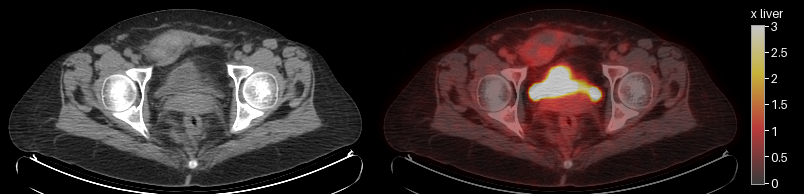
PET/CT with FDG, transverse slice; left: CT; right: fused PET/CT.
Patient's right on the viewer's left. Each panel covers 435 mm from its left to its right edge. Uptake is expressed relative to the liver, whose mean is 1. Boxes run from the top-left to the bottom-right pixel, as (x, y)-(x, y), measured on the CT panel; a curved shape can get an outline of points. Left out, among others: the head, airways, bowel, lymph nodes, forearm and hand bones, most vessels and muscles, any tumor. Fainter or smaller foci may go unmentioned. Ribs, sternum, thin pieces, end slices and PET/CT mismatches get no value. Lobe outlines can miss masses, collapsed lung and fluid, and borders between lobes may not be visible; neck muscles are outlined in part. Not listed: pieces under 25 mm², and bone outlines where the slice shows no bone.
The slice passes through the pelvis.
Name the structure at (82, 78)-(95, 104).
Right gluteus minimus.
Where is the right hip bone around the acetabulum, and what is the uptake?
At (114, 69)-(150, 135); mean uptake 0.6 times the liver's.
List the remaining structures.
Right iliopsoas: (101, 50)-(126, 68); mean uptake 0.3 times the liver's
Left femoral artery: (243, 44)-(251, 52)
Right femur: (101, 74)-(135, 111); mean uptake 0.2 times the liver's
Left gluteus maximus: outline (304, 104) (309, 104) (316, 116) (316, 123) (311, 128) (217, 163) (209, 161) (210, 153) (218, 147) (280, 120); mean uptake 0.3 times the liver's
Coccyx or lowest sacrum: (188, 161)-(196, 167)
Right external iliac or femoral artery: (124, 49)-(131, 56)
Urinary bladder: (156, 63)-(214, 96); peak over 3 x liver, where the scale ends
Left femur: (243, 71)-(277, 110); mean uptake 0.2 times the liver's
Left hip bone around the acetabulum: (228, 66)-(262, 131); mean uptake 0.4 times the liver's
Left gluteus medius: (293, 71)-(307, 104)
Left external iliac or femoral vein: (233, 51)-(242, 60)
Right gluteus maximus: outline (66, 110) (75, 111) (100, 126) (153, 145) (167, 153) (173, 163) (166, 165) (100, 140) (71, 133) (60, 123); mean uptake 0.3 times the liver's
Right gluteus medius: (63, 71)-(84, 108); mean uptake 0.3 times the liver's
Right external iliac or femoral vein: (131, 54)-(138, 63)
Left iliopsoas: (245, 48)-(273, 67); mean uptake 0.3 times the liver's
Left gluteus minimus: (285, 64)-(293, 95)
On PET there is increased uptake at (154, 66)-(226, 100), in or next to the urinary bladder (peak over 3 x liver, where the scale ends).